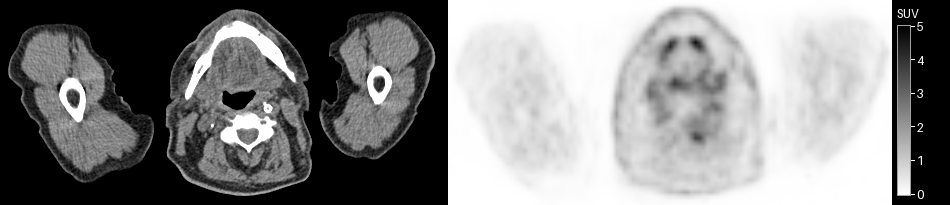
PET/CT with FDG, transverse slice; left: CT; right: PET, darker meaning more uptake.
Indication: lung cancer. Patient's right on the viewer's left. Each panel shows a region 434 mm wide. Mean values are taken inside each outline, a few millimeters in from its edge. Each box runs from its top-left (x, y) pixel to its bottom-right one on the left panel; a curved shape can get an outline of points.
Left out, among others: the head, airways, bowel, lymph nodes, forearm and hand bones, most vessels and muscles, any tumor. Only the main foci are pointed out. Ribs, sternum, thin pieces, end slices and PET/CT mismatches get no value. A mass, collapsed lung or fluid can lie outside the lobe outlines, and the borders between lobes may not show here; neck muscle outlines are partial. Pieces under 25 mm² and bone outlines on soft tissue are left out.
Level of the upper cervical spine.
| Structure | Location | Uptake |
|---|---|---|
| left humerus | (368, 65) to (391, 104) | SUVmean 0.6 |
| right humerus | (59, 77) to (85, 121) | SUVmean 0.8 |
| cervical vertebra | (221, 113) to (275, 150) | SUVmean 1.9 |
A focus of increased uptake lies at the level of the upper neck, over 4 cm in front of the spine, near the midline, at (241, 37) to (256, 51); peak SUV 4.8 in this picture. There is a focus of increased uptake at the level of the upper neck, over 4 cm in front of the spine (peak SUV 4.2 in this picture), at (213, 39) to (228, 59). A focus of increased uptake lies at the level of the upper neck, right of the midline, in front of the spine, at (220, 77) to (241, 89); peak SUV 3.7 in this picture. There is a focus of increased uptake at the level of the upper neck, left of the midline, in front of the spine (peak SUV 3.0 in this picture), at (249, 71) to (275, 93). There is a focus of increased uptake at the level of the upper neck, far right of the midline (peak SUV 2.9 in this picture), at (201, 90) to (205, 96). There is a focus of increased uptake at the level of the upper neck, left of the midline, in front of the spine (peak SUV 2.9 in this picture), at (263, 104) to (270, 109).